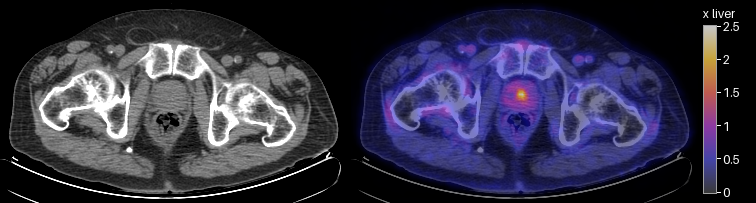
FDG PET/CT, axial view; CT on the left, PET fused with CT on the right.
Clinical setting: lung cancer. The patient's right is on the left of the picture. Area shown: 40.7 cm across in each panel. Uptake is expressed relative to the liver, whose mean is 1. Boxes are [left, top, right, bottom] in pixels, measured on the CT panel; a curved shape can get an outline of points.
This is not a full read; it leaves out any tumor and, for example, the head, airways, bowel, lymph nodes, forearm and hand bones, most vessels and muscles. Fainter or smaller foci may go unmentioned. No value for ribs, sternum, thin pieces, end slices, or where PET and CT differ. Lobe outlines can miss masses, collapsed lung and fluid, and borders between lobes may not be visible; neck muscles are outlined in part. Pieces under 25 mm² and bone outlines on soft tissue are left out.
Pelvic level.
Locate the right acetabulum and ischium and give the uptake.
At [96, 84, 129, 138]; mean uptake 0.4 times the liver's.
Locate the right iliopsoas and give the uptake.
At [77, 52, 100, 66]; mean uptake 0.5 times the liver's.
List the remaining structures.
Right femoral artery: [106, 45, 113, 53]
Left femur: [224, 82, 294, 145]; mean uptake 0.2 times the liver's
Left iliopsoas: [244, 63, 271, 94]; mean uptake 0.4 times the liver's
Left gluteus maximus: [182, 145, 278, 176]; mean uptake 0.3 times the liver's
Right femoral vein: [114, 45, 124, 55]
Left pubic bone: [173, 45, 207, 79]; mean uptake 0.5 times the liver's
Left femoral artery: [234, 55, 242, 63]
Left acetabulum and ischium: [208, 78, 238, 145]; mean uptake 0.2 times the liver's
Left femoral vein: [221, 55, 232, 66]
Right gluteus maximus: [40, 129, 151, 176]; mean uptake 0.4 times the liver's
Right femur: [39, 69, 114, 130]; mean uptake 0.3 times the liver's
Right pubic bone: [140, 44, 172, 78]; mean uptake 0.6 times the liver's